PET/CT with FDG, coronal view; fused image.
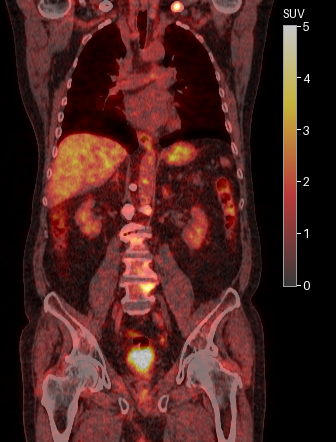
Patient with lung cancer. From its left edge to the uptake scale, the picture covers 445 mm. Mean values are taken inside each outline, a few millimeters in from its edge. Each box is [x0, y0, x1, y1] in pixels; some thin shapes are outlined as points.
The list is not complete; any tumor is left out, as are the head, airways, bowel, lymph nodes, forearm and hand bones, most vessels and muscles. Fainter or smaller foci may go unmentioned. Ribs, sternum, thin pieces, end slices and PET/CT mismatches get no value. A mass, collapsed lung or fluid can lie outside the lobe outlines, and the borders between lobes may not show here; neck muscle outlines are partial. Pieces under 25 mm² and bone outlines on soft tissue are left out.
The plane lies in the middle of the trunk.
Left adrenal gland: [162, 185, 173, 198]. Right adrenal gland at [110, 169, 118, 183]. Urinary bladder, [126, 352, 153, 372], peak above SUV 5, the top of the scale. Left kidney [181, 206, 207, 248]: SUVmean 1.8. Right kidney, [73, 199, 100, 237], SUVmean 2.0. The liver is at [47, 135, 125, 207], SUVmean 2.4. Left lower lobe, [160, 112, 229, 147], SUVmean 0.3. Right lower lobe, [57, 81, 136, 153], SUVmean 0.5. Right middle lobe: [108, 84, 113, 87]. Left upper lobe [164, 26, 222, 121]: SUVmean 0.5. The right upper lobe is at [71, 24, 124, 83], SUVmean 0.4. The pancreas is at [190, 172, 206, 186], SUVmean 0.9. The spleen is at [220, 157, 229, 166]. The stomach is at [162, 142, 196, 166], SUVmean 2.5. The left thyroid lobe is at [148, 0, 155, 18]. Right thyroid lobe: [133, 0, 137, 8]. The myocardium is at [169, 112, 178, 128]. Left atrium [127, 90, 166, 128]: SUVmean 1.2. The aorta is at [138, 148, 155, 203] and [142, 45, 163, 61], SUVmean 1.6. Left iliac vein at [157, 296, 168, 323]. Right iliac vein: [113, 307, 116, 312]. Portal and splenic vein at [177, 172, 182, 179]. The pulmonary artery is at [114, 67, 165, 91], SUVmean 1.5. The left gluteus medius is at [227, 307, 250, 362], SUVmean 0.9. Right gluteus medius [33, 313, 56, 379]: SUVmean 0.9. Left gluteus minimus [214, 317, 232, 364]: SUVmean 0.7. The right gluteus minimus is at [49, 320, 72, 374], SUVmean 0.9. Left iliopsoas outline 162,245 166,245 177,267 184,273 190,288 190,313 193,313 200,303 206,302 211,298 219,298 212,310 202,317 189,332 183,332 181,329 161,286 159,257: SUVmean 0.8. Right iliopsoas, outline 113,238 117,242 118,255 114,287 107,308 100,318 97,330 92,332 71,314 68,307 72,307 80,313 89,312 91,308 90,287 106,254 106,249, SUVmean 0.8. Left ilium and acetabulum, outline 229,287 235,290 239,304 235,308 228,310 215,324 212,337 212,342 217,348 215,359 199,359 195,360 187,368 185,366 184,377 180,383 177,383 176,376 179,370 181,352 188,335 200,320 213,310 225,290, SUVmean 0.8. The left inferior pubic (ischiopubic) ramus is at [158, 395, 168, 411], SUVmean 0.7. Left acetabulum: [186, 380, 188, 385]. The right ilium and acetabulum are at outline 49,292 55,292 67,312 83,324 94,337 105,363 105,372 109,380 108,389 105,387 95,389 99,375 92,368 86,364 71,364 66,359 73,349 73,331 63,319 59,319 48,310 44,310 43,300, SUVmean 0.8. Right inferior pubic (ischiopubic) ramus [119, 397, 128, 413]: SUVmean 0.6. Sacrum: [126, 307, 149, 314]. The left clavicle is at [171, 0, 182, 12]. Right clavicle [99, 0, 111, 10]: SUVmean 0.8. The left femur is at [187, 354, 241, 441], SUVmean 0.5. Right femur [42, 361, 97, 441]: SUVmean 0.5. Left humerus, [212, 0, 240, 12], SUVmean 0.5. Right humerus, [38, 0, 70, 20], SUVmean 0.4. The vertebrae (parts of three levels) are at [126, 234, 149, 252] and [123, 258, 152, 276] and [123, 281, 152, 301], SUVmean 1.9. Right ribs at [98, 21, 110, 29] and [82, 34, 90, 44] and [73, 58, 76, 66] and [67, 79, 70, 87] and [61, 97, 66, 106] and [57, 112, 62, 121] and [56, 127, 60, 138] and [53, 146, 55, 156] and [47, 167, 50, 177] and [42, 197, 46, 205] and [44, 230, 46, 237]. Left ribs at [176, 22, 188, 29] and [196, 36, 202, 42] and [209, 52, 213, 61] and [216, 71, 218, 80] and [218, 88, 223, 96] and [221, 103, 227, 111] and [225, 122, 231, 132] and [232, 142, 236, 154] and [237, 169, 242, 177] and [239, 199, 243, 207].
A focus of increased uptake lies in the left clavicle, at [174, 4, 178, 8]; peak above SUV 5, the top of the scale.